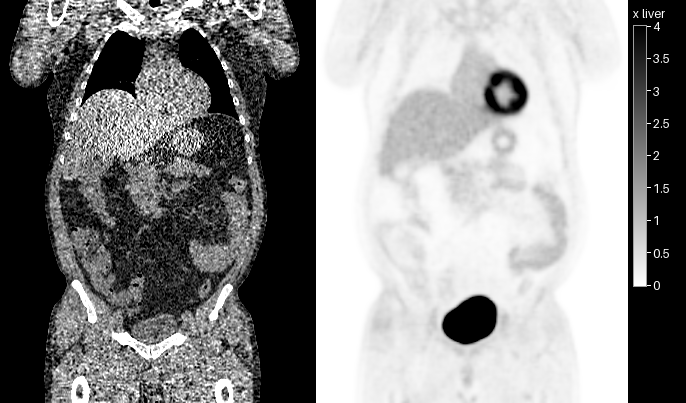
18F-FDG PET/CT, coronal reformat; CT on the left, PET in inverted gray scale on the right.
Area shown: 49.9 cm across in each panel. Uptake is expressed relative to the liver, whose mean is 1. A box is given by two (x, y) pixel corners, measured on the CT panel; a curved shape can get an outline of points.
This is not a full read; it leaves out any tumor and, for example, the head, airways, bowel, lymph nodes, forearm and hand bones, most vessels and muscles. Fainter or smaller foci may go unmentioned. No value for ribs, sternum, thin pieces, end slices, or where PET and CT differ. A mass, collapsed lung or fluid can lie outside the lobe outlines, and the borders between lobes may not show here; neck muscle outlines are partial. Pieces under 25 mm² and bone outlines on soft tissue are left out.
The plane lies in the middle of the trunk.
Outlined structures:
Urinary bladder: (132, 314)-(175, 342); peak above 4 times the liver's mean, the top of the scale
Gallbladder: (79, 166)-(108, 184); mean uptake 0.4 times the liver's
Liver: (62, 91)-(181, 181); here 1.0 times the whole liver's mean
Left lower lobe: (220, 110)-(237, 119)
Right lower lobe: (82, 94)-(92, 103)
Right middle lobe: (85, 69)-(139, 97); mean uptake 0.2 times the liver's
Left upper lobe: (180, 31)-(233, 113); mean uptake 0.2 times the liver's
Right upper lobe: (93, 34)-(142, 69); mean uptake 0.2 times the liver's
Pancreas: (131, 167)-(155, 210) and (170, 160)-(210, 178); mean uptake 0.6 times the liver's
Stomach: (172, 129)-(202, 156); mean uptake 0.8 times the liver's
Left thyroid lobe: (154, 4)-(164, 15)
Right thyroid lobe: (145, 6)-(153, 14)
Myocardium: outline (181, 72) (199, 73) (208, 85) (211, 97) (210, 102) (199, 115) (176, 115) (169, 105) (167, 85) (173, 76); mean uptake 3.5 times the liver's
Right atrium: (134, 66)-(157, 106); mean uptake 0.9 times the liver's
Left ventricle: (175, 76)-(204, 110); mean uptake 2.2 times the liver's
Right ventricle: (154, 84)-(171, 112); mean uptake 1.1 times the liver's
Aorta: (147, 48)-(163, 81); mean uptake 0.9 times the liver's
Left iliac artery: (185, 309)-(190, 316)
Right iliac artery: (114, 309)-(121, 316)
Left external iliac or femoral vein: (181, 312)-(189, 324)
Right external iliac or femoral vein: (114, 315)-(122, 324)
Portal and splenic vein: (164, 166)-(174, 172) and (142, 166)-(147, 170) and (154, 171)-(157, 176)
Main pulmonary artery: (165, 59)-(180, 75); mean uptake 0.9 times the liver's
Left gluteus medius: (228, 308)-(243, 327); mean uptake 0.4 times the liver's
Right gluteus medius: (55, 302)-(69, 332); mean uptake 0.7 times the liver's
Left gluteus minimus: (220, 296)-(231, 329)
Right gluteus minimus: (71, 292)-(83, 323); mean uptake 0.4 times the liver's
Left iliopsoas: (189, 287)-(221, 365); mean uptake 0.4 times the liver's
Right iliopsoas: (87, 292)-(113, 330) and (85, 341)-(99, 362); mean uptake 0.3 times the liver's
Left pubic bone: outline (177, 333) (189, 333) (186, 334) (186, 338) (182, 343) (178, 345) (173, 343) (153, 360) (151, 346) (171, 339); mean uptake 0.7 times the liver's
Left ilium: outline (228, 283) (231, 289) (223, 300) (221, 307) (218, 309) (215, 320) (210, 320) (209, 315) (214, 310) (214, 306) (220, 298) (223, 287); mean uptake 0.6 times the liver's
Right pubic bone: outline (111, 331) (116, 333) (125, 331) (130, 339) (149, 347) (150, 357) (146, 360) (127, 343) (122, 345) (112, 338); mean uptake 0.7 times the liver's
Right ilium: outline (73, 280) (79, 281) (84, 294) (91, 302) (96, 317) (94, 323) (90, 323) (87, 317) (87, 308) (76, 290) (71, 286) (71, 281); mean uptake 0.5 times the liver's
Left clavicle: (164, 10)-(180, 25) and (185, 0)-(202, 6); mean uptake 0.5 times the liver's
Right clavicle: (117, 0)-(144, 25); mean uptake 0.6 times the liver's
Left femur: (215, 378)-(232, 402); mean uptake 0.3 times the liver's
Right femur: (71, 375)-(88, 402); mean uptake 0.3 times the liver's
Left humerus: (234, 0)-(263, 20); mean uptake 0.3 times the liver's
Right humerus: (47, 0)-(67, 27); mean uptake 0.4 times the liver's
Left scapula: (222, 0)-(227, 3)
Sternum: (143, 22)-(148, 30)
Right ribs: (118, 22)-(127, 30) and (104, 34)-(109, 39) and (93, 51)-(98, 59) and (87, 64)-(91, 72) and (81, 82)-(86, 88) and (75, 98)-(80, 105) and (71, 113)-(74, 119) and (65, 132)-(68, 138) and (60, 155)-(62, 162)
Left ribs: (181, 21)-(191, 28) and (200, 29)-(204, 36) and (214, 47)-(218, 53) and (221, 62)-(226, 68) and (228, 79)-(231, 85) and (233, 97)-(237, 105) and (239, 116)-(243, 124) and (245, 135)-(248, 140) and (249, 157)-(250, 163)
Increased uptake in or close to the urinary bladder lies at (126, 295)-(180, 343); peak above 4 times the liver's mean, the top of the scale. The bladder's uptake reaches beyond its CT outline.